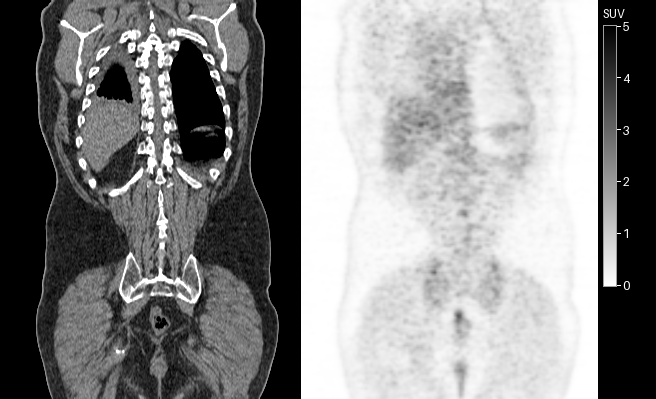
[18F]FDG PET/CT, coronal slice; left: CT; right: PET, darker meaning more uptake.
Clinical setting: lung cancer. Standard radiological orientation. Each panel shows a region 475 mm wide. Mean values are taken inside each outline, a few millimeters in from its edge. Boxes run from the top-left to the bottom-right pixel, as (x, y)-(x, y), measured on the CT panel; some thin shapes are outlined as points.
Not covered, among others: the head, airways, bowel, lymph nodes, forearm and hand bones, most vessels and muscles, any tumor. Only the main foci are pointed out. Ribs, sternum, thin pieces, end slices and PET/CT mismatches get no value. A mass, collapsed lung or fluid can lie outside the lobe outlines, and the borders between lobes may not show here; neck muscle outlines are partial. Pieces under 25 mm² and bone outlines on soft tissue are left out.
The plane lies in the back part of the trunk.
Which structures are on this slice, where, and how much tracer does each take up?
[{"structure": "liver", "location": "(82, 107)-(137, 171)", "uptake": "mean SUV 1.8"}, {"structure": "lower lobe of the left lung", "location": "(169, 41)-(223, 158)", "uptake": "mean SUV 0.5, well below the liver"}, {"structure": "lower lobe of the right lung", "location": "(97, 69)-(130, 100)", "uptake": "mean SUV 1.0, below the liver"}, {"structure": "left paraspinal muscles", "location": "(164, 174)-(203, 276) and (154, 7)-(174, 38)", "uptake": "mean SUV 0.8"}, {"structure": "right paraspinal muscles", "location": "(112, 182)-(157, 276) and (128, 7)-(148, 36)", "uptake": "mean SUV 0.8"}, {"structure": "left gluteus maximus", "location": "(196, 266)-(259, 398)", "uptake": "mean SUV 0.6"}, {"structure": "right gluteus maximus", "location": "(57, 268)-(111, 398)", "uptake": "mean SUV 0.6"}, {"structure": "left iliac bone", "location": "(182, 255)-(201, 302)", "uptake": "mean SUV 1.4"}, {"structure": "right iliac bone", "location": "(118, 253)-(140, 301)", "uptake": "mean SUV 1.5"}, {"structure": "right ischium", "location": "(115, 348)-(122, 353)"}, {"structure": "sacrum", "location": "outline (158, 268) (161, 268) (162, 274) (168, 279) (179, 277) (179, 280) (190, 290) (192, 302) (182, 299) (178, 295) (174, 284) (160, 278) (155, 281) (155, 284) (158, 287) (168, 287) (171, 295) (159, 295) (158, 293) (151, 295) (150, 292) (155, 283) (148, 282) (141, 290) (140, 297) (128, 301) (131, 288) (135, 287) (144, 277) (146, 279) (157, 277)", "uptake": "mean SUV 1.1"}, {"structure": "left scapula", "location": "outline (230, 4) (234, 4) (232, 10) (224, 15) (217, 26) (218, 38) (226, 54) (226, 66) (223, 70) (221, 62) (224, 54) (222, 49) (218, 48) (218, 41) (212, 22) (202, 18) (190, 18) (189, 20) (187, 17) (189, 15) (190, 17) (191, 15) (200, 15) (208, 19) (218, 19)"}, {"structure": "right scapula", "location": "outline (61, 21) (66, 21) (79, 32) (89, 32) (98, 25) (98, 22) (102, 24) (85, 36) (82, 41) (78, 66) (78, 72) (81, 77) (80, 83) (76, 80) (76, 62) (78, 61) (80, 39) (77, 33) (69, 27) (64, 27)"}, {"structure": "vertebrae (parts of 15 levels)", "location": "(149, 11)-(152, 18) and (149, 22)-(154, 31) and (167, 28)-(174, 36) and (132, 30)-(140, 38) and (144, 34)-(161, 44) and (137, 43)-(150, 55) and (156, 43)-(169, 53) and (142, 54)-(147, 68) and (158, 54)-(162, 66) and (158, 75)-(164, 87) and (144, 77)-(151, 91) and (144, 92)-(153, 106) and (158, 92)-(168, 104) and (161, 107)-(167, 117) and (147, 109)-(154, 119) and (163, 122)-(168, 132) and (147, 124)-(152, 134) and (164, 139)-(169, 162) and (146, 140)-(153, 153) and (146, 157)-(153, 173) and (166, 157)-(171, 171) and (155, 169)-(165, 183) and (146, 180)-(149, 186) and (158, 189)-(162, 205) and (156, 208)-(166, 224) and (158, 225)-(165, 237) and (159, 242)-(163, 248)", "uptake": "mean SUV 1.3"}, {"structure": "right ribs", "location": "(120, 30)-(131, 42) and (128, 41)-(135, 51) and (96, 47)-(107, 61) and (136, 56)-(141, 66) and (88, 67)-(97, 78) and (139, 73)-(143, 83) and (86, 84)-(93, 95) and (141, 90)-(143, 98) and (82, 99)-(89, 110) and (141, 105)-(145, 115) and (78, 116)-(83, 126) and (141, 122)-(146, 130) and (76, 137)-(81, 147) and (137, 142)-(144, 153) and (79, 159)-(85, 168) and (130, 169)-(141, 183) and (88, 178)-(94, 188) and (108, 185)-(126, 196)"}, {"structure": "left ribs", "location": "outline (178, 28) (188, 30) (192, 34) (198, 34) (205, 41) (206, 46) (188, 36) (178, 35) (176, 33) and (170, 41)-(178, 50) and (203, 54)-(213, 65) and (164, 54)-(171, 65) and (211, 71)-(219, 80) and (164, 71)-(168, 81) and (216, 86)-(224, 98) and (166, 86)-(170, 96) and (168, 99)-(172, 113) and (224, 105)-(228, 117) and (169, 122)-(174, 128) and (225, 127)-(231, 139) and (172, 144)-(180, 153) and (224, 148)-(230, 160) and (211, 169)-(218, 179) and outline (177, 169) (182, 170) (185, 174) (193, 178) (200, 184) (200, 186) (197, 188) (195, 186) (194, 188) (191, 186) (187, 181) (183, 179)"}]